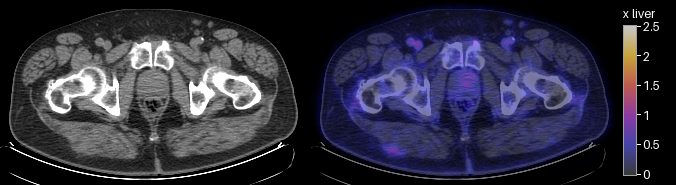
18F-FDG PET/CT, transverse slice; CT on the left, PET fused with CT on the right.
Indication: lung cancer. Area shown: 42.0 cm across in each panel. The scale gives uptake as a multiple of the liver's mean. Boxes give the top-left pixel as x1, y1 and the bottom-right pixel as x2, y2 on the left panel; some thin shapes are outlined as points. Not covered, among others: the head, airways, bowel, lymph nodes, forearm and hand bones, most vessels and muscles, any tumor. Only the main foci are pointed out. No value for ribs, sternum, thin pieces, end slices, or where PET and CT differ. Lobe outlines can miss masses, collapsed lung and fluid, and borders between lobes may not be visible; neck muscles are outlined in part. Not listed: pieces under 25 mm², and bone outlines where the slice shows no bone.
Pelvis.
The left femoral artery is at x1=198 y1=38 x2=203 y2=43. Right femoral artery: x1=95 y1=39 x2=102 y2=46. Left femoral vein: x1=190 y1=39 x2=198 y2=47. The right femoral vein is at x1=103 y1=41 x2=110 y2=49. Left gluteus maximus, x1=169 y1=109 x2=267 y2=156, mean uptake 0.2 times the liver's. Right gluteus maximus, x1=46 y1=117 x2=137 y2=158, mean uptake 0.2 times the liver's. Left iliopsoas, x1=210 y1=47 x2=233 y2=68, mean uptake 0.2 times the liver's. Right iliopsoas x1=71 y1=48 x2=91 y2=66: mean uptake 0.3 times the liver's. Left acetabulum and ischium, x1=189 y1=82 x2=213 y2=114, mean uptake 0.3 times the liver's. The left pubic bone is at x1=154 y1=41 x2=173 y2=69, mean uptake 0.5 times the liver's. The right acetabulum and ischium are at x1=92 y1=78 x2=119 y2=115, mean uptake 0.3 times the liver's. Right pubic bone x1=129 y1=42 x2=151 y2=68: mean uptake 0.5 times the liver's. Coccyx or lowest sacrum: x1=151 y1=137 x2=156 y2=139. Left femur, x1=202 y1=67 x2=260 y2=108, mean uptake 0.2 times the liver's. Right femur x1=46 y1=66 x2=106 y2=112: mean uptake 0.3 times the liver's.